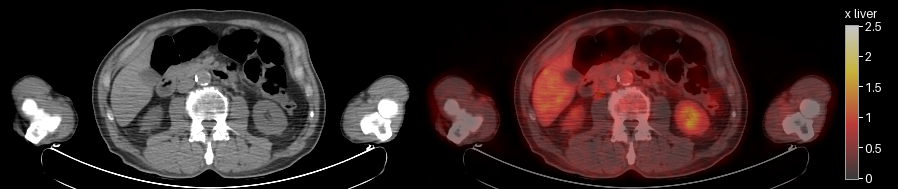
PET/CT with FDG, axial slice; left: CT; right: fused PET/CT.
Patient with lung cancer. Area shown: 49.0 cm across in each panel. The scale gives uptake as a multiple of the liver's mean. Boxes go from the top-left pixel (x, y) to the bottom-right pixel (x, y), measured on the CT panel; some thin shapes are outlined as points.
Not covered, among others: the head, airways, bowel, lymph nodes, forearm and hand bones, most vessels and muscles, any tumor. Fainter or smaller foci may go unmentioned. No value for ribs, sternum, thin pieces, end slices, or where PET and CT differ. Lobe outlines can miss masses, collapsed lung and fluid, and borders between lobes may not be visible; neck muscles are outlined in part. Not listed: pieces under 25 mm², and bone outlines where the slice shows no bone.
The slice passes through the abdomen.
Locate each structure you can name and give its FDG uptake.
Gallbladder, (140, 69) to (157, 84), about 0.3 x liver. Left kidney (253, 101) to (286, 133): about 1.1 x liver. Right kidney at (143, 106) to (162, 128). The liver is at (111, 44) to (152, 125), mean uptake on this slice 1.0 times the whole liver's mean. The pancreas is at (171, 65) to (189, 77). Aorta: (195, 71) to (210, 84). IVC at (177, 78) to (193, 92). Left paraspinal muscles (215, 137) to (267, 170): about 0.3 x liver. Right paraspinal muscles, (146, 139) to (202, 171), about 0.3 x liver. The left psoas muscle is at (230, 95) to (246, 129), about 0.2 x liver. Right psoas muscle, (169, 98) to (185, 130), about 0.3 x liver. The right humerus is at outline (27, 99) (46, 113) (59, 118) (52, 131) (42, 120) (30, 119) (16, 109). Vertebrae (parts of two levels) (187, 88) to (231, 141) and (196, 132) to (204, 140) and (213, 132) to (221, 139) and (205, 144) to (212, 163): about 0.7 x liver.